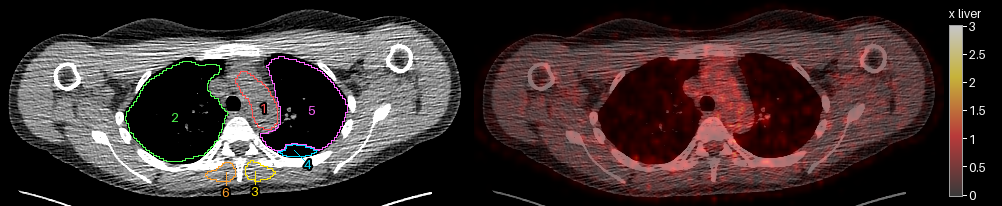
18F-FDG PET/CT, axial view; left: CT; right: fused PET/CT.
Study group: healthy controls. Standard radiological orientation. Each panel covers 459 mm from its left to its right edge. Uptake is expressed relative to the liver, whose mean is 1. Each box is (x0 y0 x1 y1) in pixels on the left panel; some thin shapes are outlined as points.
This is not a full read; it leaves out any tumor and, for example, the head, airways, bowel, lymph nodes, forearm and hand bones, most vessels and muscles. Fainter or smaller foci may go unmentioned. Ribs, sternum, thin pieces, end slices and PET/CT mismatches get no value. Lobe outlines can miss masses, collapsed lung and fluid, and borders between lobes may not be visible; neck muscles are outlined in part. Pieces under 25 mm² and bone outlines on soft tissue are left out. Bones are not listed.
Chest.
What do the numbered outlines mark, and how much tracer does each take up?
1: aorta, mean uptake 0.8 times the liver's
2: right upper lobe, mean uptake 0.3 times the liver's
3: left deep back muscles, mean uptake 0.3 times the liver's
4: left lower lobe
5: left upper lobe, mean uptake 0.3 times the liver's
6: right deep back muscles, mean uptake 0.3 times the liver's
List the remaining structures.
Right lower lobe: (183 156 201 161)